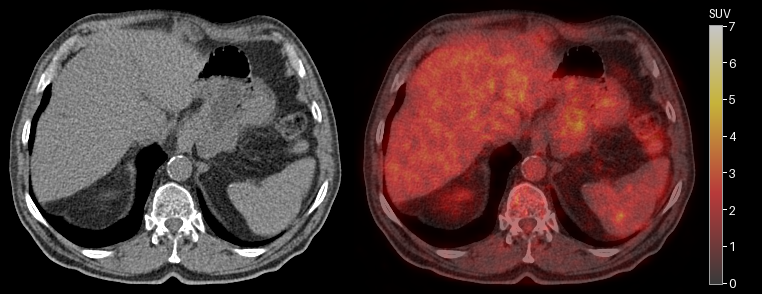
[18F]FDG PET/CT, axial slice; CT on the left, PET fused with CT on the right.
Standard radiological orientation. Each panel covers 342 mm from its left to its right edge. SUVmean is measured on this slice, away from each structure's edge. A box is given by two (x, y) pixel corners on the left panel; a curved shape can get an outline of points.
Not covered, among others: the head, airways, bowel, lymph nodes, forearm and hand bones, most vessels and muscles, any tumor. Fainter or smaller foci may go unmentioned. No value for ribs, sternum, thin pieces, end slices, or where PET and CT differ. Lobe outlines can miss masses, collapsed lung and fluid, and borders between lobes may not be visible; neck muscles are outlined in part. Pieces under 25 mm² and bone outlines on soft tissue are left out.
Level of the lung bases and upper abdomen.
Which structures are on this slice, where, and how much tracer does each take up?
| Structure | Location | Uptake |
|---|---|---|
| liver | (30, 30)-(204, 201) | SUVmean about 2.4 |
| left lower lobe | outline (199, 196) (207, 212) (227, 234) (246, 244) (233, 243) (221, 237) (210, 226) (202, 210) | - |
| right lower lobe | outline (150, 147) (160, 148) (166, 158) (152, 173) (151, 186) (134, 234) (103, 246) (82, 246) (65, 237) (47, 220) (45, 216) (85, 231) (106, 230) (123, 221) (132, 212) (138, 197) (139, 155) and (28, 87)-(49, 144) | SUVmean about 0.2, well below the liver |
| spleen | (227, 158)-(315, 235) | SUVmean about 1.9, below the liver |
| stomach | (179, 54)-(274, 157) | SUVmean about 2.2; within 1 cm of its outline or inside it: peak SUV 4.1 in this picture |
| aorta | (167, 156)-(192, 180) | SUVmean about 2.0, below the liver |
| inferior vena cava | (135, 128)-(154, 143) | SUVmean about 1.9, below the liver |
| left deep back muscles | (181, 239)-(240, 269) | SUVmean about 0.9 |
| right deep back muscles | (110, 239)-(167, 269) | SUVmean about 1.0 |
| vertebrae (parts of two levels) | (152, 182)-(197, 243) and (168, 244)-(178, 261) | SUVmean about 2.1 |
| right ribs | (38, 73)-(49, 89) and (22, 119)-(30, 141) and (25, 193)-(44, 223) and (146, 216)-(153, 228) and (82, 250)-(107, 257) | - |
| left ribs | (312, 101)-(320, 120) and (309, 181)-(328, 212) and (193, 214)-(203, 229) and (236, 248)-(264, 255) | - |